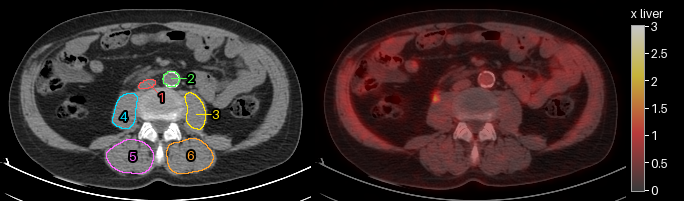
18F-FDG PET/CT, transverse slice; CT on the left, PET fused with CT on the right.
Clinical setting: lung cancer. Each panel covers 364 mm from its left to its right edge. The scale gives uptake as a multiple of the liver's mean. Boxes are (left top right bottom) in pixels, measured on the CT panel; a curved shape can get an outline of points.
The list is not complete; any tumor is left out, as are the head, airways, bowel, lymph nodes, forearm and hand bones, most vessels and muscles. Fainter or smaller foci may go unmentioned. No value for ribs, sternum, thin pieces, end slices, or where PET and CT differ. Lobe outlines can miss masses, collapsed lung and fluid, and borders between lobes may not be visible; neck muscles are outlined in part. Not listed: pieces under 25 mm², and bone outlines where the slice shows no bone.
The slice passes through the abdomen.
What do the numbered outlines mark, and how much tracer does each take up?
1: inferior vena cava
2: aorta, mean uptake 0.7 times the liver's
3: left psoas, mean uptake 0.4 times the liver's
4: right psoas, mean uptake 0.5 times the liver's
5: right deep back muscles, mean uptake 0.4 times the liver's
6: left deep back muscles, mean uptake 0.3 times the liver's
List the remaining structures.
Vertebrae (parts of two levels): (138 122 150 138) and (170 123 181 139) and (144 129 155 140) and (164 130 175 139) and (157 146 162 158)